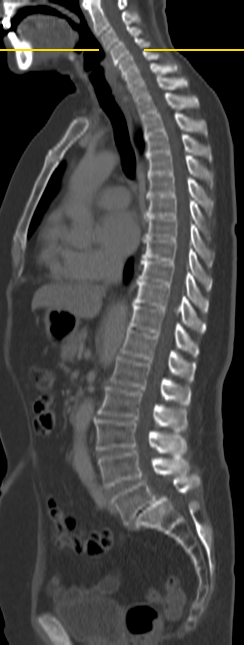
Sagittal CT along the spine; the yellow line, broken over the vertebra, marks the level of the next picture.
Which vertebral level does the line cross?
The line crosses the C4 vertebral body.
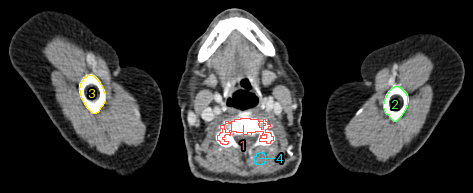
Axial CT, soft-tissue window.
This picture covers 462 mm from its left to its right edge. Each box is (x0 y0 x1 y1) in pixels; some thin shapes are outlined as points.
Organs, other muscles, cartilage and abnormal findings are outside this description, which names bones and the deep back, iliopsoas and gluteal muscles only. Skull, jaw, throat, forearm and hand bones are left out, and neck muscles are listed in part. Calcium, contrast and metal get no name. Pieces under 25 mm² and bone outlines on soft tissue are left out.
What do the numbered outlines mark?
1: C4 vertebra
2: left humerus
3: right humerus
4: left deep back muscles (part)
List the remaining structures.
Part of C5: (223 135 235 144)